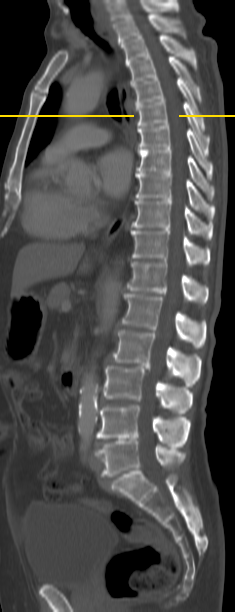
Sagittal CT along the spine; the yellow line, broken over the vertebra, marks the level of the next picture.
The line crosses the T6 vertebral body.
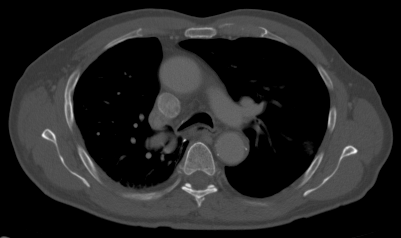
CT, axial slice, bone window.
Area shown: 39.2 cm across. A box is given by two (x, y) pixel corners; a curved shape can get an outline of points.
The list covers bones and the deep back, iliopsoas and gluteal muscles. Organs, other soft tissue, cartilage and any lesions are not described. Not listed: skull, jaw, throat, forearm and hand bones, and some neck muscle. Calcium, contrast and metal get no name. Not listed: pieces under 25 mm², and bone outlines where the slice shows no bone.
Structures:
- Part of T5: (196, 199)-(201, 204)
- T6 vertebra: (184, 142)-(215, 175) and (182, 185)-(217, 200)
- Left 3rd rib: (261, 28)-(286, 43)
- Left 4th rib: (318, 67)-(332, 89)
- Left 5th rib: (328, 108)-(335, 132)
- Left 6th rib: (298, 153)-(321, 187)
- Right 3rd rib: (104, 28)-(140, 49)
- Right 4th rib: (65, 71)-(78, 99)
- Right 5th rib: (65, 100)-(72, 130)
- Right 6th rib: (78, 147)-(101, 183)
- Right 7th rib: (128, 193)-(159, 198)
- Sternum: (185, 27)-(215, 37)
- Left scapula: outline (347, 145) (353, 146) (357, 151) (344, 157) (335, 172) (323, 184) (304, 195) (305, 191) (316, 187) (335, 169) (341, 153)
- Right scapula: outline (45, 129) (49, 129) (54, 133) (59, 152) (65, 164) (84, 178) (89, 186) (64, 166) (55, 145) (42, 137) (41, 134)
- Left deep back muscles: (204, 194)-(237, 215)
- Right deep back muscles: (161, 193)-(194, 212)